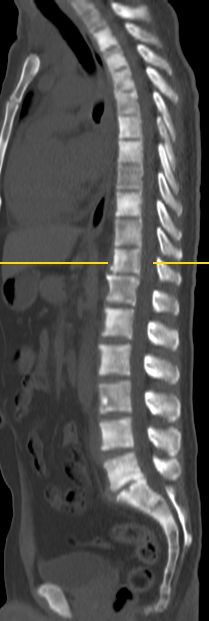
The yellow line on this side view shows where the following axial slice lies.
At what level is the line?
Level: T11.
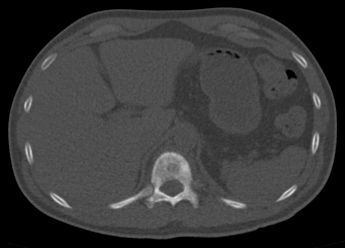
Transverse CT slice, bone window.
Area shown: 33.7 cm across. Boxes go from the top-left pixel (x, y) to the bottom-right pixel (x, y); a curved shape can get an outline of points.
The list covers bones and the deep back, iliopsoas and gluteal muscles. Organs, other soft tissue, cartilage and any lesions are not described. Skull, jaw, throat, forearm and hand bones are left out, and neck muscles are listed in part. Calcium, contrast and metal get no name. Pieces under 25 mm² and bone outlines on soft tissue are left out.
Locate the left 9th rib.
At (312, 132) to (319, 153).
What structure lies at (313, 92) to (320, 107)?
Left 8th rib.
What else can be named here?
Right 9th rib: (26, 142) to (31, 162)
Left 10th rib: (276, 185) to (297, 201)
Left 11th rib: (222, 199) to (246, 207)
Right 10th rib: (49, 191) to (69, 207)
Right 11th rib: (109, 186) to (150, 208)
T11 vertebra: (145, 153) to (198, 207)
Right 8th rib: (24, 95) to (31, 110)
Right deep back muscles: (110, 203) to (169, 224)
Right 7th rib: (41, 54) to (55, 68)
Left deep back muscles: (178, 199) to (237, 225)
Left 7th rib: (292, 51) to (306, 67)